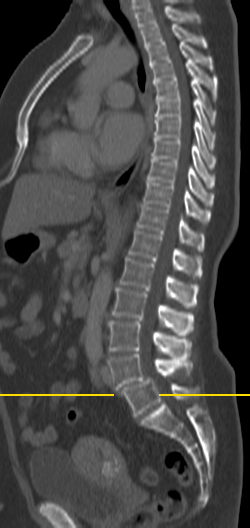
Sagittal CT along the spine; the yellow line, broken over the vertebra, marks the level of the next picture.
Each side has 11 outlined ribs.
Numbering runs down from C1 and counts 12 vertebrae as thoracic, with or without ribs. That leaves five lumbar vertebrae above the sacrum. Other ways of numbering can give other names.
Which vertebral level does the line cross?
Level: L5.
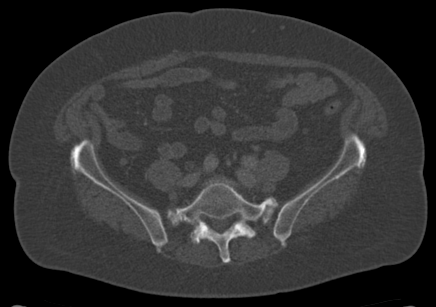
Transverse CT slice, bone window.
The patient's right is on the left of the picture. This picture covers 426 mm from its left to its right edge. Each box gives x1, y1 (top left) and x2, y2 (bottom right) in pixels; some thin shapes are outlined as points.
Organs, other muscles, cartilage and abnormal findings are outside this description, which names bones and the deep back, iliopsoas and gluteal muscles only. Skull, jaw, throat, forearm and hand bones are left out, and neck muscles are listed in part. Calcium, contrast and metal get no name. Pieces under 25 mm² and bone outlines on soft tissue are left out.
Structures:
L5 vertebra: x1=176 y1=183 x2=271 y2=222 and outline 201,223 218,234 228,231 236,223 246,232 246,235 229,240 228,262 222,261 221,252 214,242 206,238 196,241 201,233
Left ilium: outline 350,131 360,136 366,148 363,167 351,170 310,197 298,213 284,247 273,235 279,211 285,203 300,196 335,167 344,149 345,136
Right ilium: outline 83,137 91,140 103,175 127,196 157,211 166,234 166,242 160,251 156,250 141,220 122,199 82,173 73,172 70,151
Sacrum: x1=262 y1=200 x2=277 y2=224 and x1=169 y1=213 x2=177 y2=224
Left deep back muscles: x1=232 y1=237 x2=274 y2=262
Right deep back muscles: x1=171 y1=234 x2=217 y2=265
Left gluteus medius: x1=295 y1=169 x2=357 y2=231
Right gluteus medius: x1=74 y1=178 x2=147 y2=239
Left psoas: x1=255 y1=154 x2=287 y2=186
Right psoas: x1=149 y1=160 x2=182 y2=191
Right iliacus: x1=134 y1=195 x2=143 y2=200